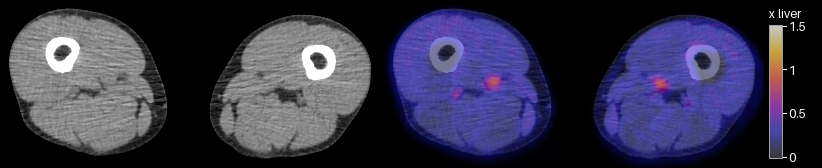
FDG PET/CT, axial slice; CT on the left, PET fused with CT on the right.
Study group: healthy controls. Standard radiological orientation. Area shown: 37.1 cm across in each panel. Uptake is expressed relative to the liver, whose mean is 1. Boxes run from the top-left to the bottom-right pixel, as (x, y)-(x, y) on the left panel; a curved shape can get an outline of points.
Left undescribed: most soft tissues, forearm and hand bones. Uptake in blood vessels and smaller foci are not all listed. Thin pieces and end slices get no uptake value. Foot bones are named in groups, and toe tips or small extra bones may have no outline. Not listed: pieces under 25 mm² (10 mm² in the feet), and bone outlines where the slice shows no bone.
The slice passes through the thighs.
Left femur (302, 44)-(335, 80): mean uptake 0.1 times the liver's. The right femur is at (46, 37)-(79, 72), mean uptake 0.1 times the liver's.